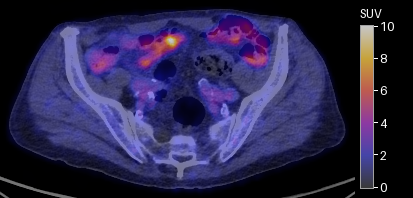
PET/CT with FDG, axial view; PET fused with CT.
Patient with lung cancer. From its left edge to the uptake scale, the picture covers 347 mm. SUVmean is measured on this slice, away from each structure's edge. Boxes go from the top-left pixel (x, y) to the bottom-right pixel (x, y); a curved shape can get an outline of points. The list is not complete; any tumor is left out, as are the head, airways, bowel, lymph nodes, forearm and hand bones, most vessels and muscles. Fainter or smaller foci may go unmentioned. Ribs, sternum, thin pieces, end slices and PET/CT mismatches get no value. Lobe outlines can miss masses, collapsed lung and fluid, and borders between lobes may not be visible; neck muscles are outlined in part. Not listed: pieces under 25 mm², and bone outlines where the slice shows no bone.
The slice passes through the pelvis.
Left iliac artery at (226, 88) to (235, 92). Right iliac artery at (133, 72) to (154, 84). Left iliac vein at (211, 90) to (238, 100). The right iliac vein is at (131, 80) to (146, 90). Left deep back muscles at (188, 167) to (207, 177). The right deep back muscles are at (153, 165) to (174, 176). Left gluteus maximus, outline (305, 116) (314, 121) (303, 140) (263, 155) (238, 169) (223, 170) (257, 141), SUVmean 1.2. Right gluteus maximus outline (40, 120) (60, 123) (97, 139) (131, 159) (143, 172) (134, 172) (106, 158) (53, 141) (38, 126): SUVmean 1.2. Left gluteus medius outline (304, 50) (313, 55) (320, 70) (317, 98) (302, 112) (252, 137) (256, 127) (299, 83): SUVmean 1.2. The right gluteus medius is at outline (43, 60) (48, 62) (51, 80) (59, 94) (103, 125) (107, 136) (68, 121) (47, 118) (34, 110) (30, 91) (36, 69), SUVmean 1.3. Left gluteus minimus, outline (291, 37) (303, 47) (301, 70) (289, 92) (269, 106) (288, 74) (287, 45), SUVmean 1.2. Right gluteus minimus, outline (58, 45) (61, 47) (63, 74) (92, 114) (67, 97) (55, 81) (52, 59), SUVmean 1.2. Left iliopsoas (231, 38) to (277, 93): SUVmean 1.1. Right iliopsoas (83, 68) to (128, 98): SUVmean 1.1. Left ilium, outline (283, 24) (287, 26) (285, 79) (259, 112) (239, 147) (230, 157) (220, 161) (242, 101) (259, 90) (272, 72) (279, 26), SUVmean 1.6. Right ilium outline (67, 27) (77, 32) (77, 61) (88, 86) (96, 94) (118, 102) (125, 111) (141, 152) (140, 161) (129, 155) (99, 114) (71, 86) (66, 74) (65, 44) (61, 35): SUVmean 1.6. Sacrum outline (129, 113) (139, 116) (150, 127) (158, 143) (184, 136) (190, 137) (198, 149) (210, 143) (210, 129) (214, 125) (227, 116) (233, 117) (233, 123) (223, 147) (206, 163) (186, 166) (179, 177) (173, 164) (156, 162) (139, 145) (129, 122): SUVmean 1.4.
There is increased uptake outside the named organs at (154, 35) to (179, 53), (142, 60) to (149, 65) and (248, 57) to (254, 61) (brightest of these: peak above SUV 10, the top of the scale).